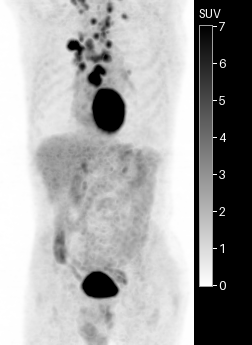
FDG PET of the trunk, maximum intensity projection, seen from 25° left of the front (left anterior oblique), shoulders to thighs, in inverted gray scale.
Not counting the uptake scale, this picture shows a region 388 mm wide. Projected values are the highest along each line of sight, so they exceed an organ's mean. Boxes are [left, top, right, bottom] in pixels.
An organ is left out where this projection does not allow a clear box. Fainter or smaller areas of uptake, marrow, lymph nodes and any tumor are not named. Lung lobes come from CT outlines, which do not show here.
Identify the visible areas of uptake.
Heart [68, 77, 126, 140]: peak above SUV 7, the top of the scale. Liver, [33, 134, 118, 209], projected value about SUV 2.5. Spleen, [124, 143, 162, 173], projected value about SUV 1.8. Left kidney [116, 149, 155, 194]: peak SUV 4.0 in this picture. The right kidney is at [64, 157, 92, 213], peak SUV 4.6 in this picture. The urinary bladder is at [79, 269, 120, 300], peak above SUV 7, the top of the scale.
Focal uptake in the chest, right of the midline, at [85, 63, 109, 84]: peak above SUV 7, the top of the scale. An area of increased uptake lies in the chest, right of the midline, covering [66, 38, 109, 63]; peak above SUV 7, the top of the scale. Focal uptake in the chest, right of the midline, at [76, 61, 86, 74]: peak above SUV 7, the top of the scale. A focus of increased uptake lies in the lower neck or upper chest, near the midline, at [89, 17, 98, 26]; peak SUV 6.3 in this picture. There is a focus of increased uptake in the lower neck, left of the midline (peak SUV 6.2 in this picture), at [106, 2, 113, 14]. Focal uptake in the chest, left of the midline, at [97, 15, 111, 39]: peak SUV 6.1 in this picture.
Further increased uptake at [59, 248, 65, 260] and [55, 236, 64, 245] (highest among them: peak SUV 4.8 in this picture) lies outside the named organs, though on this projection it may overlap them.